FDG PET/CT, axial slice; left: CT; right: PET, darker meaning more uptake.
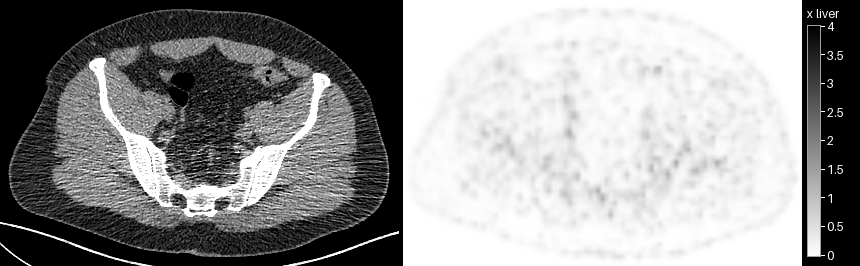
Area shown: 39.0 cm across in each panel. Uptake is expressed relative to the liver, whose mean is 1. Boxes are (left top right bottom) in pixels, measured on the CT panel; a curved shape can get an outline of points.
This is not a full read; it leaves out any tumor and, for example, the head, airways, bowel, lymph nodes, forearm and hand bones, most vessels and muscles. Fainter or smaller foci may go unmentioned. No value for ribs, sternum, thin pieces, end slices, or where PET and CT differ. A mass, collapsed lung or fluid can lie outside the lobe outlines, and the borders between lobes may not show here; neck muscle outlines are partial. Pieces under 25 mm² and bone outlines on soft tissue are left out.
Pelvic level.
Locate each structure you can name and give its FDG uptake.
On this slice:
Right iliac artery: (162 96 169 103)
Left iliac vein: (240 123 252 138)
Right iliac vein: (163 104 173 120)
Left gluteus maximus: (245 164 352 226); about 0.2 x liver
Right gluteus maximus: (59 143 159 223); about 0.2 x liver
Left gluteus medius: (285 93 352 177); about 0.3 x liver
Right gluteus medius: (57 79 127 168); about 0.4 x liver
Left gluteus minimus: (317 107 326 126)
Right gluteus minimus: outline 86,73 95,79 99,109 115,134 106,129 86,106 83,85; about 0.2 x liver
Left iliopsoas muscle: (248 79 313 143); about 0.2 x liver
Right iliopsoas muscle: (108 70 164 132); about 0.2 x liver
Left iliac bone: outline 314,73 329,78 329,86 322,90 318,99 315,122 285,152 269,189 255,203 248,202 259,165 259,150 281,144 310,115; about 0.5 x liver
Right iliac bone: outline 96,58 104,58 105,91 113,112 129,130 144,136 150,143 147,152 153,175 152,191 146,192 140,185 129,163 125,139 102,111 99,81 89,68 89,63; about 0.4 x liver
Sacrum: outline 150,144 164,152 167,175 185,189 192,189 200,183 219,187 235,184 240,177 240,159 258,152 259,160 245,200 249,203 234,211 228,209 230,198 220,195 213,201 215,214 188,215 183,211 188,205 185,196 171,192 170,206 160,205 154,194 156,183 153,159 148,151; about 0.5 x liver